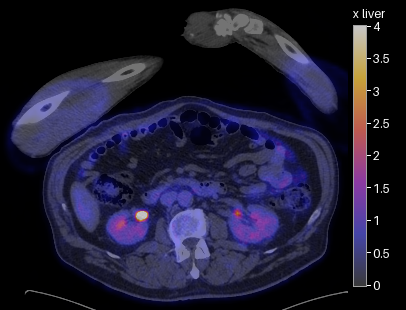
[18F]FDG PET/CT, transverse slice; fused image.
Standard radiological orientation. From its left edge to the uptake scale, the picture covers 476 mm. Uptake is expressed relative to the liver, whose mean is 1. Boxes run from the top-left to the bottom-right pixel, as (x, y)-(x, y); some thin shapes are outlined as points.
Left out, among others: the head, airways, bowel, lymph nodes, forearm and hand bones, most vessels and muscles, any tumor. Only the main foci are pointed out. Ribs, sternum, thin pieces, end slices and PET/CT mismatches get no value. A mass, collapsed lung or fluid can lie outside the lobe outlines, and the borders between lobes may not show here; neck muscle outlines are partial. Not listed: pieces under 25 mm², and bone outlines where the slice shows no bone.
Abdominal level.
[{"structure": "left kidney", "location": "(228, 204)-(276, 242)", "uptake": "mean uptake 1.1 times the liver's"}, {"structure": "right kidney", "location": "(106, 210)-(147, 244)", "uptake": "mean uptake 1.2 times the liver's"}, {"structure": "liver", "location": "(70, 181)-(99, 232)"}, {"structure": "pancreas", "location": "(161, 176)-(173, 187)"}, {"structure": "aorta", "location": "(177, 190)-(192, 205)", "uptake": "mean uptake 0.8 times the liver's"}, {"structure": "inferior vena cava", "location": "(160, 191)-(176, 204)", "uptake": "mean uptake 0.8 times the liver's"}, {"structure": "left deep back muscles", "location": "(201, 249)-(253, 282)", "uptake": "mean uptake 0.3 times the liver's"}, {"structure": "right deep back muscles", "location": "(128, 257)-(189, 286)", "uptake": "mean uptake 0.3 times the liver's"}, {"structure": "left psoas", "location": "(209, 215)-(226, 238)", "uptake": "mean uptake 0.3 times the liver's"}, {"structure": "right psoas", "location": "(156, 221)-(169, 247)", "uptake": "mean uptake 0.4 times the liver's"}, {"structure": "vertebrae (parts of two levels)", "location": "(169, 209)-(204, 262) and (197, 239)-(208, 256) and (195, 247)-(204, 258) and (182, 249)-(189, 258) and (191, 263)-(198, 278)", "uptake": "mean uptake 0.7 times the liver's"}, {"structure": "right ribs", "location": "(62, 203)-(65, 210) and (107, 252)-(119, 257)"}, {"structure": "left ribs", "location": "(308, 210)-(319, 224) and (264, 248)-(275, 253)"}]
Increased uptake in or close to the left kidney lies at (235, 210)-(239, 215); peak uptake 3.0 times the liver's mean. Increased uptake in or close to the right kidney lies at (118, 222)-(123, 226) and (135, 211)-(147, 221); highest among them: peak above 4 times the liver's mean, the top of the scale.